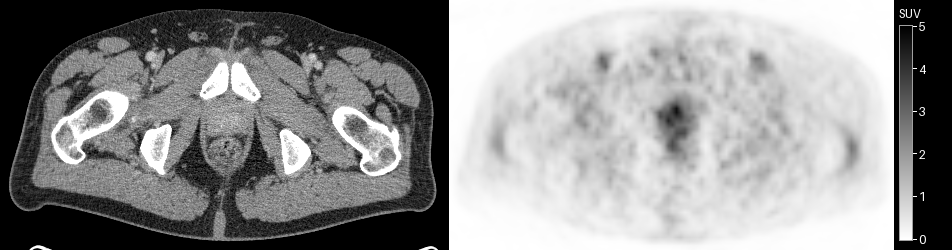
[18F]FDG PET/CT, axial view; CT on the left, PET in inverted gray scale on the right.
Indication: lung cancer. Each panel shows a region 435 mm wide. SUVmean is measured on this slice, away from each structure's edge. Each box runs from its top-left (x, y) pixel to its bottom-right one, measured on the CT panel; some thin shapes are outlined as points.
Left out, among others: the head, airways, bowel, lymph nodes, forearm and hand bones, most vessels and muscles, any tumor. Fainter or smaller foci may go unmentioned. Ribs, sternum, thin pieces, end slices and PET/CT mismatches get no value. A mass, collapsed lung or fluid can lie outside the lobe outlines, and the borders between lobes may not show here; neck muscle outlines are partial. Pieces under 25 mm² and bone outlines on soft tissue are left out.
The slice passes through the pelvis.
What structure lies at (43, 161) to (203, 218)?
Right gluteus maximus, mean SUV 0.6.
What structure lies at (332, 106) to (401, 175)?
Left femur, mean SUV 0.7.
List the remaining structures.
Left ischium: (280, 129) to (310, 174); mean SUV 1.3
Right femoral artery: (146, 52) to (154, 60)
Left gluteus maximus: (240, 172) to (405, 218); mean SUV 0.7
Right pubis: (200, 62) to (228, 98); mean SUV 1.4
Left pubis: (232, 61) to (259, 101); mean SUV 1.3
Right ischium: (140, 124) to (171, 174); mean SUV 1.2
Right iliopsoas muscle: (109, 52) to (143, 78); mean SUV 0.9
Left iliopsoas muscle: (321, 61) to (370, 105); mean SUV 0.8
Right femur: (51, 89) to (133, 164); mean SUV 0.8